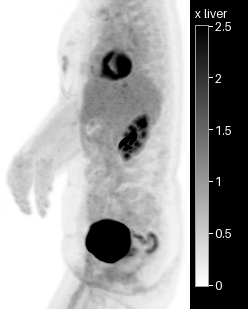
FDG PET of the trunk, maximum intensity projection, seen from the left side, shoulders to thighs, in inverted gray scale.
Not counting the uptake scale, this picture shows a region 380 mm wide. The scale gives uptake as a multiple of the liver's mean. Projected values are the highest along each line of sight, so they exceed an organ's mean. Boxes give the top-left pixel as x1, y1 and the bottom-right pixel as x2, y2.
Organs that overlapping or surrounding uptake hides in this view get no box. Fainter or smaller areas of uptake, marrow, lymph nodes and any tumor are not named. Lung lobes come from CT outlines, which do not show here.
Heart, x1=82 y1=46 x2=133 y2=91, peak above 2.5 times the liver's mean, the top of the scale. Liver, x1=75 y1=64 x2=161 y2=147, projected value about 1.1 x the liver's mean. Urinary bladder, x1=84 y1=227 x2=130 y2=263, peak above 2.5 times the liver's mean, the top of the scale. Kidney region x1=114 y1=110 x2=151 y2=166: peak above 2.5 times the liver's mean, the top of the scale.
There is also increased uptake at x1=89 y1=218 x2=130 y2=245 on this projection (peak above 2.5 times the liver's mean, the top of the scale).